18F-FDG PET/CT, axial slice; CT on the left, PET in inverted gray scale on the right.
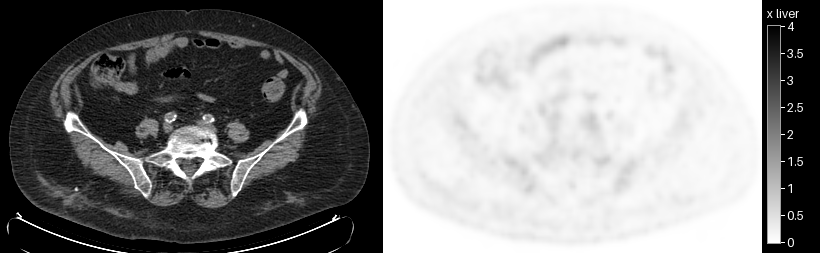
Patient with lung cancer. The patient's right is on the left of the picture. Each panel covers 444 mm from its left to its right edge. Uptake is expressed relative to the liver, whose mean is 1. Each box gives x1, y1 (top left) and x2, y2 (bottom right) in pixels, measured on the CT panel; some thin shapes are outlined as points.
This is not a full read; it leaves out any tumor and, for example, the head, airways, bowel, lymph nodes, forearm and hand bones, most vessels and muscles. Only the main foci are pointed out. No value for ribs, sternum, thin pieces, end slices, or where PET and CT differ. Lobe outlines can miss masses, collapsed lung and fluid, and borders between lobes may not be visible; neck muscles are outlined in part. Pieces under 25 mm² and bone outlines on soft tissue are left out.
Pelvic level.
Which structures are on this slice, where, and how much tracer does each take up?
On this slice:
Left iliac artery: x1=202 y1=114 x2=213 y2=122
Right iliac artery: x1=164 y1=112 x2=176 y2=122
Left iliac vein: x1=197 y1=120 x2=215 y2=131
Right iliac vein: x1=163 y1=123 x2=172 y2=132
Left paraspinal muscles: x1=195 y1=178 x2=227 y2=206; about 0.2 x liver
Right paraspinal muscles: x1=152 y1=177 x2=183 y2=204; about 0.2 x liver
Right gluteus maximus: x1=128 y1=192 x2=133 y2=195
Left gluteus medius: outline 297,131 302,132 303,141 294,158 271,173 247,182 252,169 277,145; about 0.2 x liver
Right gluteus medius: outline 72,134 82,136 114,160 129,174 131,183 126,184 88,166 71,143; about 0.3 x liver
Left psoas muscle: x1=227 y1=123 x2=246 y2=142; about 0.2 x liver
Left iliacus muscle: x1=244 y1=148 x2=260 y2=156
Right psoas muscle: x1=137 y1=119 x2=158 y2=137; about 0.3 x liver
Right iliacus muscle: x1=113 y1=144 x2=129 y2=153
Left iliac bone: outline 300,111 306,119 303,127 269,149 250,168 240,189 233,195 231,181 238,162 254,157 266,149 287,129; about 0.6 x liver
Right iliac bone: outline 68,113 74,114 90,134 113,151 141,161 151,185 146,197 135,187 131,174 114,156 89,137 66,129 64,122; about 0.6 x liver
Sacrum: outline 174,138 191,144 209,144 216,153 231,162 217,167 208,165 208,170 188,181 177,175 170,164 166,167 145,160 164,150; about 0.5 x liver
Vertebra: x1=207 y1=165 x2=215 y2=169